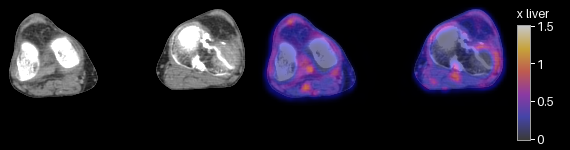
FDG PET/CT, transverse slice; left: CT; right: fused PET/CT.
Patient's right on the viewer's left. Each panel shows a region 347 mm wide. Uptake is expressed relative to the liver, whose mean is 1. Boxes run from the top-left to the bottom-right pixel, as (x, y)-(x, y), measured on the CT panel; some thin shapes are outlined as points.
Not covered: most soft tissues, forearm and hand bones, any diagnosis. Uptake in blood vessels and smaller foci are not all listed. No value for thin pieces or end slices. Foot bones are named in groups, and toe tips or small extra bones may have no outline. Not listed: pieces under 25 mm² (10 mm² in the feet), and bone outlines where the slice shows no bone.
Knee region.
Anatomy and uptake:
- Right femur: (17, 41)-(39, 80) and (47, 37)-(79, 69); about 0.2 x liver
- Left tibia: (171, 25)-(236, 75); about 0.1 x liver